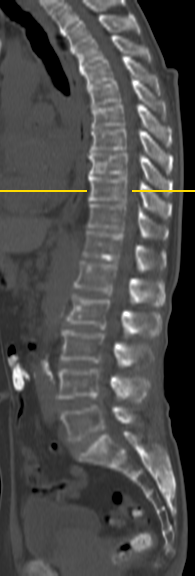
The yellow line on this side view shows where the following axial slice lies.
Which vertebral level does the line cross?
Level: T10.
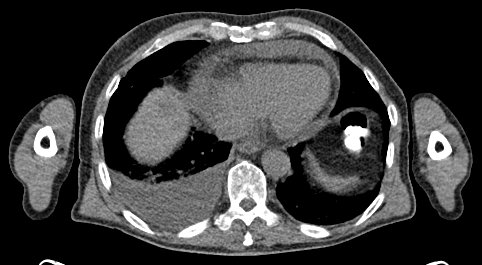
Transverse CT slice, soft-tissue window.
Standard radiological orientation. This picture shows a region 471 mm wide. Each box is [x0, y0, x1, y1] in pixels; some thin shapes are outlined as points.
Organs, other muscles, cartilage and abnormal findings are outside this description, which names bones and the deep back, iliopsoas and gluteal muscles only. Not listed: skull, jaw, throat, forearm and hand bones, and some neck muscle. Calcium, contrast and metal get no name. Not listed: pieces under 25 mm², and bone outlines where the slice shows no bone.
Part of T9 at [244, 232, 251, 244]. T10 vertebra at [217, 162, 278, 230]. The left 5th rib is at [320, 34, 335, 50]. Left 6th rib: [365, 71, 378, 91]. Left 7th rib: [388, 106, 396, 125]. The left 8th rib is at [386, 143, 393, 167]. Left 9th rib: [356, 195, 382, 225]. The left 10th rib is at [300, 225, 327, 236]. Right 5th rib: [145, 40, 161, 54]. Right 6th rib: [106, 77, 119, 97]. Right 7th rib at [95, 117, 102, 139]. The right 8th rib is at [100, 164, 110, 190]. Right 9th rib at [125, 211, 153, 233]. Right 10th rib at [180, 220, 207, 236]. The sternum is at [231, 28, 252, 41]. The left humerus is at [428, 131, 450, 160]. The right humerus is at [34, 126, 56, 157]. The left deep back muscles are at [252, 221, 299, 244]. Right deep back muscles at [202, 223, 242, 244].